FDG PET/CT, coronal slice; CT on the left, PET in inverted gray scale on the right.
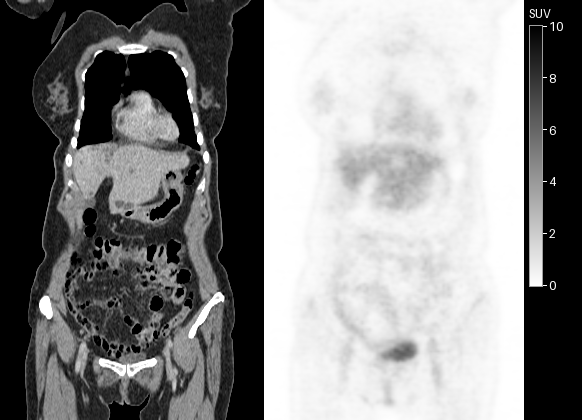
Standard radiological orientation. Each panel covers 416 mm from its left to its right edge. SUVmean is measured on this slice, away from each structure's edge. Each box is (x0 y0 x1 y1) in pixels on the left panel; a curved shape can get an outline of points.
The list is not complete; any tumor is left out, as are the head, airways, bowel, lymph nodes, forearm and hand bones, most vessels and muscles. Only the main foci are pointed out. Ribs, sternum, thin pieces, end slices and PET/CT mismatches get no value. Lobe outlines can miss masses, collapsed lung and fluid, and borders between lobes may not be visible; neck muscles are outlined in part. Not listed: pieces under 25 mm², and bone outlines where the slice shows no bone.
The plane lies in the front part of the trunk.
On this slice:
Bladder: (119 354 145 363); SUV up to 6.2 here
Gallbladder: (83 197 94 207)
Liver: (71 144 188 205); mean SUV 2.8
Middle lobe of the right lung: (78 99 116 145); mean SUV 0.5, well below the liver
Upper lobe of the left lung: (128 51 197 145); mean SUV 0.4, well below the liver
Upper lobe of the right lung: (85 51 124 100); mean SUV 0.4, well below the liver
Stomach with its contents: (111 169 181 222); mean SUV 1.0, well below the liver
Heart muscle: (154 111 180 140)
Left ventricle: (163 120 175 136)
Right ventricle: (118 92 164 143); mean SUV 1.7, below the liver
Left external iliac or femoral artery: (167 339 171 346)
Right external iliac or femoral artery: outline 82,341 85,341 85,346 84,346 83,347 83,348 82,349 82,350 80,352 80,353 79,353 78,354 78,357 79,358 79,368 78,369 78,370 77,371 77,372 76,372 76,371 75,370 74,370 74,366 75,366 76,365 76,360 77,360 78,359 78,354 79,353 79,347 80,346 80,343 81,343 82,342
Left external iliac or femoral vein: (163 345 171 370)
Right femoral vein: (81 347 87 368)
Left gluteus medius: (212 311 219 336)
Left gluteus minimus: (200 311 216 338); mean SUV 0.7
Left iliopsoas muscle: (172 304 204 372); mean SUV 0.8
Right iliopsoas muscle: (54 315 77 361); mean SUV 0.7
Left iliac bone: outline 215,292 221,292 222,301 217,301 209,307 203,320 197,326 194,335 189,338 190,328 198,320 204,307; mean SUV 1.1
Left pubis: (127 358 156 376); mean SUV 1.4
Right pubis: (98 358 124 376); mean SUV 1.4
Right iliac bone: (39 294 51 318); mean SUV 1.1
Sternum: (120 45 144 53)
Right ribs: (93 51 99 57) and (82 69 85 80) and (80 97 83 110) and (74 120 78 130) and (71 137 75 145) and (65 154 70 164) and (68 180 70 185)
Left ribs: (168 51 175 57) and (182 67 187 76) and (187 90 192 102) and (193 112 197 125) and (198 133 202 143) and (203 150 208 160) and (198 178 204 190)
Increased uptake in or close to the bladder lies at (124 343 149 359); SUV up to 6.3 here.